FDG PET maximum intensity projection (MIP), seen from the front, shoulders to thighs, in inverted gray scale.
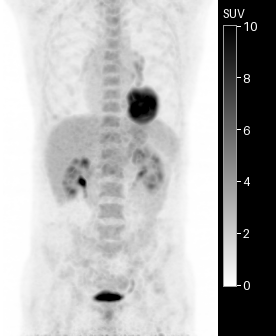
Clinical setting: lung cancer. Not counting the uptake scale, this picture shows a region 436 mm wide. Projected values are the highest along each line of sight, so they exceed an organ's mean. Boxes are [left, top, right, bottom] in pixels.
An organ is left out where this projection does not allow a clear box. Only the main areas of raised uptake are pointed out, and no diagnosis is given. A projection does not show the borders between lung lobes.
The liver is at [42, 112, 158, 209], projected value about SUV 2.7. Spleen, [129, 116, 178, 170], projected value about SUV 2.3. Left kidney [127, 146, 167, 198]: peak SUV 7.1 in this picture. Right kidney, [57, 154, 92, 204], peak above SUV 10, the top of the scale. The urinary bladder is at [87, 289, 126, 309], peak above SUV 10, the top of the scale.
Increased uptake in the chest, left of the midline covers [125, 86, 158, 125] (peak above SUV 10, the top of the scale). Focal uptake over the spine, at [101, 163, 115, 174]: peak SUV 5.0 in this picture. A focus of increased uptake lies over the spine, at [101, 133, 110, 143]; peak SUV 4.9 in this picture. There is a focus of increased uptake over the spine (peak SUV 4.7 in this picture), at [103, 116, 113, 125]. A focus of increased uptake lies over the spine, at [101, 149, 112, 158]; peak SUV 4.5 in this picture.
Further areas of uptake project over the abdomen or pelvis at [105, 310, 111, 320]; peak SUV 4.5 in this picture.